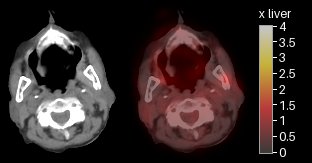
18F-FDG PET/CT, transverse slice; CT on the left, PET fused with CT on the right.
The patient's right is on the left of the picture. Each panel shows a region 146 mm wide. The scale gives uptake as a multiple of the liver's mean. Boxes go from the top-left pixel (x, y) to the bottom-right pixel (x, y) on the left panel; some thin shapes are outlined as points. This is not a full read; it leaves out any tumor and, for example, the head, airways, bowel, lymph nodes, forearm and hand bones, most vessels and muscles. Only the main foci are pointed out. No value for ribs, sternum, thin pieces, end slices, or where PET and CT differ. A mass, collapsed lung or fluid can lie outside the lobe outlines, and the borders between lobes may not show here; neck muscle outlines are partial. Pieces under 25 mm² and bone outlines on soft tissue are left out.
Level of the upper cervical spine.
[{"structure": "cervical vertebrae (parts of two levels)", "location": "(38, 99) to (81, 128) and (78, 113) to (83, 120) and (39, 117) to (47, 125) and (58, 127) to (69, 138)"}]